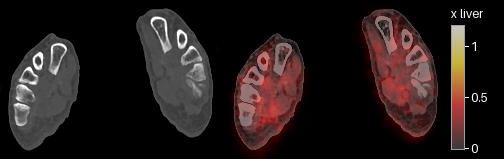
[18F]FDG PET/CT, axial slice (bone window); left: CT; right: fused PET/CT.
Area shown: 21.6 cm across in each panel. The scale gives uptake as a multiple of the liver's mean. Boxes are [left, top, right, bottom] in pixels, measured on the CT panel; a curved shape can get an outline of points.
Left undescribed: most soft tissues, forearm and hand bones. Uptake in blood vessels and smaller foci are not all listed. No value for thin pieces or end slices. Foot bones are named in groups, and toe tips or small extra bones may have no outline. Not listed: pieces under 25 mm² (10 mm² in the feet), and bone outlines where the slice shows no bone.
The slice passes through the ankles or feet.
Outlined structures:
- Left metatarsals: [176, 28, 208, 99] and [150, 14, 172, 53]; about 0.1 x liver
- Right metatarsals: [14, 51, 45, 125] and [49, 42, 66, 75]; about 0.1 x liver
- Left tarsal bones: [190, 85, 195, 95]